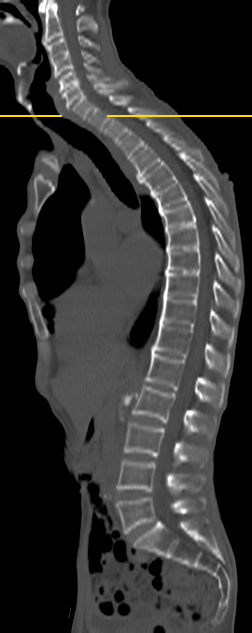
The yellow line on this side view shows where the following axial slice lies.
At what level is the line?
The slice is at T1.
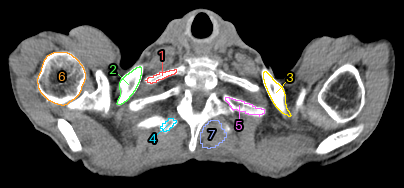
Axial CT, soft-tissue window.
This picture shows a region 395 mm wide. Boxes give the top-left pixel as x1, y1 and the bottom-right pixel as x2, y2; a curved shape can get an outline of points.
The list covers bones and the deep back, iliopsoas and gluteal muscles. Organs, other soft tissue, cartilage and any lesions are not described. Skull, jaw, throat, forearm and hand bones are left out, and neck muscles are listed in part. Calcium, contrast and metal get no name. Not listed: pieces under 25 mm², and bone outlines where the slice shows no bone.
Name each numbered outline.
1: right rib 1
2: right clavicle
3: left clavicle
4: T3
5: left rib 2
6: right humerus
7: left paraspinal muscles
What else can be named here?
Part of C7: x1=187 y1=57 x2=218 y2=68
T1: x1=185 y1=69 x2=216 y2=88
Part of T2: outline 185,91 189,91 190,107 196,114 205,108 213,94 232,109 232,113 214,114 201,124 193,150 190,148 191,126 177,110
Left rib 1: x1=221 y1=73 x2=258 y2=90
Right rib 2: x1=131 y1=87 x2=178 y2=110
Right rib 3: x1=140 y1=117 x2=161 y2=127
Left humerus: x1=318 y1=63 x2=364 y2=122
Left scapula: x1=318 y1=125 x2=361 y2=152 and x1=291 y1=93 x2=316 y2=119
Right scapula: x1=67 y1=71 x2=110 y2=111 and x1=56 y1=119 x2=80 y2=150
Right paraspinal muscles: x1=160 y1=121 x2=187 y2=150